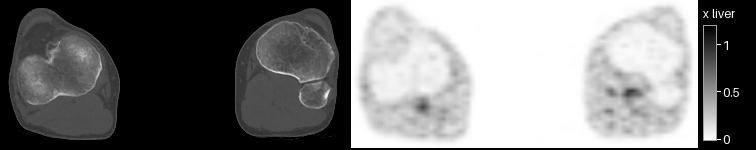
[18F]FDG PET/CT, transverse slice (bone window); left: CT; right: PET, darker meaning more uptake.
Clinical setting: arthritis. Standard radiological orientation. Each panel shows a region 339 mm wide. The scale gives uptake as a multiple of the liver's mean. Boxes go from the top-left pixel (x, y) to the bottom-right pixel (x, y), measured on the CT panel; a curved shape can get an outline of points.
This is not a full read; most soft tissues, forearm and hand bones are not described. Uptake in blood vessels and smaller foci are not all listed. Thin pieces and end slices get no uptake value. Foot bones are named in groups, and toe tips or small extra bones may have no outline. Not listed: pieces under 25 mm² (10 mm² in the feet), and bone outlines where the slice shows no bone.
At or near the knees.
[{"structure": "left fibula", "location": "(299, 82) to (330, 107)", "uptake": "mean uptake 0.1 times the liver's"}, {"structure": "left tibia", "location": "(256, 21) to (333, 84)", "uptake": "mean uptake 0.1 times the liver's"}, {"structure": "right tibia", "location": "(18, 35) to (101, 104)", "uptake": "mean uptake 0.1 times the liver's"}]